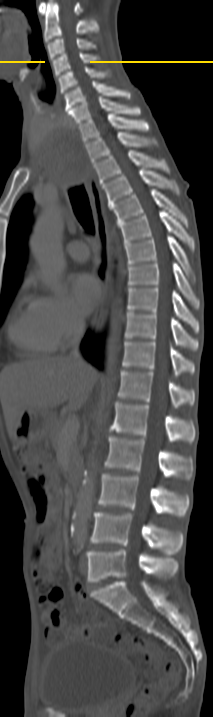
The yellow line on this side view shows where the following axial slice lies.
The line runs through the body of C4.
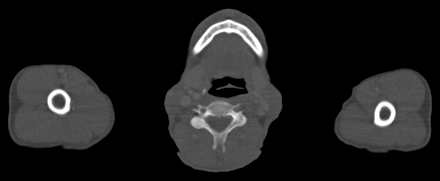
Axial CT, bone window.
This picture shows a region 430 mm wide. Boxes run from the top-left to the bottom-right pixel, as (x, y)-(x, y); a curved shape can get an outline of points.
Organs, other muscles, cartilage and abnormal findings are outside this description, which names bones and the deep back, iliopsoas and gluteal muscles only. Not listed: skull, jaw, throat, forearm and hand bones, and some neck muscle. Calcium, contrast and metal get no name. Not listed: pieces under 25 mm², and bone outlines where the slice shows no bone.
| Structure | Location |
|---|---|
| C4 | outline (216, 101) (232, 106) (238, 104) (232, 109) (246, 118) (243, 125) (235, 126) (227, 133) (224, 151) (220, 143) (213, 148) (211, 132) (203, 126) (195, 128) (192, 125) (195, 116) (201, 117) (193, 109) (197, 109) (198, 104) (206, 107) |
| left humerus | (373, 100)-(395, 128) |
| right humerus | (47, 88)-(70, 115) |